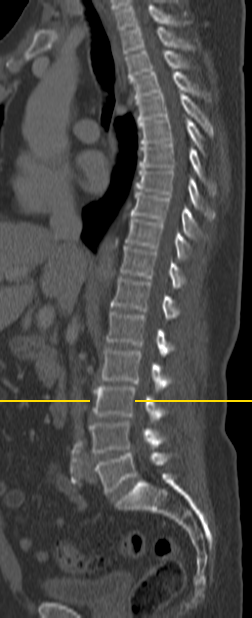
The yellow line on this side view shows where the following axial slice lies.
The line runs through the body of L3.
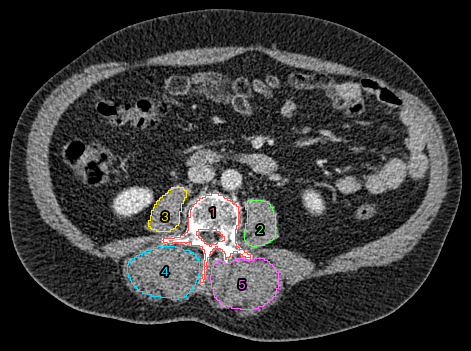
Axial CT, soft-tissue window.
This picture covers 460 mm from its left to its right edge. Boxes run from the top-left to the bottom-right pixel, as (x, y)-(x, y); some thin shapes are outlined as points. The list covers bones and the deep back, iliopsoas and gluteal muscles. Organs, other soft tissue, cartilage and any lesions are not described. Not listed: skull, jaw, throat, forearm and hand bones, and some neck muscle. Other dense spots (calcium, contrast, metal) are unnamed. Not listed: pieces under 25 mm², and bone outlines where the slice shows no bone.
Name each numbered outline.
1: L3
2: left psoas muscle
3: right psoas muscle
4: right paraspinal muscles
5: left paraspinal muscles